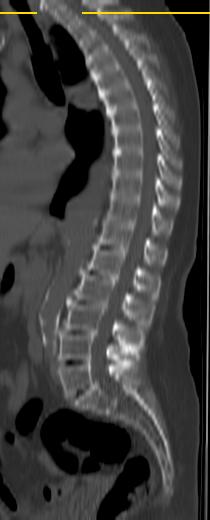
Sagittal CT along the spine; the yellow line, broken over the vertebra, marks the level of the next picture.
Level: T1.
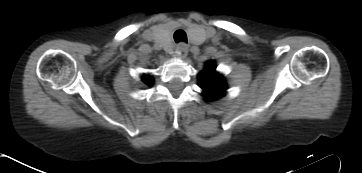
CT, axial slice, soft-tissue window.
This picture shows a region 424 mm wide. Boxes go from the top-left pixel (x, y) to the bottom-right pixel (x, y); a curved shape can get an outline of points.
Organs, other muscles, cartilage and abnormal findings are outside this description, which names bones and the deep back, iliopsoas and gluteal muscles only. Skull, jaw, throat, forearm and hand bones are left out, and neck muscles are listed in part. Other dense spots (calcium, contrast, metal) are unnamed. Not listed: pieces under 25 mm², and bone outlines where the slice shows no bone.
Labeled structures:
- Part of C7: (164, 58) to (185, 67)
- T1: (162, 68) to (189, 81)
- Part of T2: outline (161, 86) (174, 99) (179, 98) (187, 87) (199, 96) (198, 101) (187, 100) (177, 109) (176, 128) (174, 110) (166, 99) (147, 100)
- Left clavicle: (215, 22) to (244, 34)
- Right clavicle: (115, 26) to (136, 40)
- Left humerus: (290, 46) to (329, 83)
- Right humerus: (37, 50) to (76, 88)
- Left scapula: outline (286, 64) (300, 84) (296, 87) (285, 87) (267, 107) (255, 115) (240, 117) (225, 128) (236, 117) (262, 106) (269, 99) (278, 72) and (276, 46) to (288, 56)
- Right scapula: outline (78, 72) (89, 85) (92, 100) (97, 107) (112, 120) (133, 132) (136, 130) (135, 134) (129, 134) (121, 126) (111, 123) (78, 92) (69, 93) (64, 89) (75, 79)
- Left paraspinal muscles: (180, 102) to (202, 126)
- Right paraspinal muscles: (149, 100) to (171, 126)
- Right ribs: (130, 68) to (162, 77) and (131, 88) to (154, 99)
- Left ribs: (216, 64) to (229, 74) and (191, 68) to (196, 74) and (193, 84) to (203, 91) and (227, 87) to (238, 97)